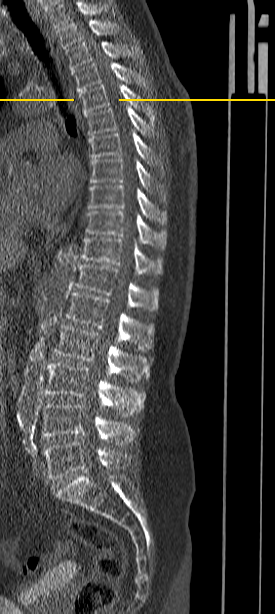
The yellow line on this side view shows where the following axial slice lies.
The line crosses the T5 vertebral body.
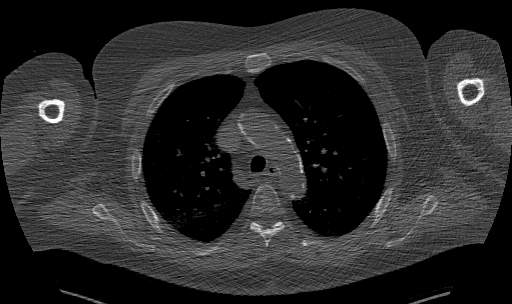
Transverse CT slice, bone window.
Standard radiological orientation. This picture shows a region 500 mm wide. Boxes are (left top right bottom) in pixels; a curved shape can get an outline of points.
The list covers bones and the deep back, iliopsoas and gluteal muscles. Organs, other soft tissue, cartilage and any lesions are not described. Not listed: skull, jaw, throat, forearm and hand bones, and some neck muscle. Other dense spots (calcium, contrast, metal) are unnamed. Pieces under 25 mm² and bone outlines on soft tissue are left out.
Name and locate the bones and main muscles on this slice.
The T5 vertebra is at (251 185 282 215) and (251 225 283 244). The left 3rd rib is at (324 57 368 88). Left 4th rib: (383 123 395 156). Left 5th rib at (373 190 391 224). Left 6th rib at (302 238 332 248). Right 3rd rib: (148 84 173 115). The right 4th rib is at (132 153 140 178). The right 5th rib is at (141 203 160 230). The right 6th rib is at (200 249 208 253). The sternum is at (244 53 271 71). Left humerus at (456 78 484 106). Right humerus: (37 99 65 123). The left scapula is at (416 195 438 223) and (386 227 412 246). Right scapula: (92 204 125 235) and (130 240 153 248). Left deep back muscles: (272 234 308 258). The right deep back muscles are at (229 234 262 260).